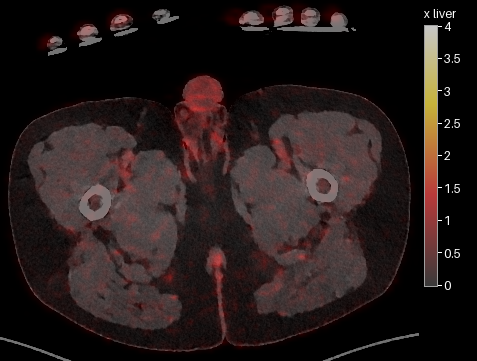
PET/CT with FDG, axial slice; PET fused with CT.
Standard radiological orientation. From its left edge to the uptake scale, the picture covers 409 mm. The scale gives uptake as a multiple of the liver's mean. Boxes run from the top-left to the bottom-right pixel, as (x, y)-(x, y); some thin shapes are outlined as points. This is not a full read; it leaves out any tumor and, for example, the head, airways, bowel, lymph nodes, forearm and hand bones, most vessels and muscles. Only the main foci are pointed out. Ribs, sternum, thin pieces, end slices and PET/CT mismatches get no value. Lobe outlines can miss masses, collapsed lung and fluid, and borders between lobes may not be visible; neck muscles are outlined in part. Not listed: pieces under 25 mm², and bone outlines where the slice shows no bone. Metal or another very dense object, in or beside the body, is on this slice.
Upper thighs.
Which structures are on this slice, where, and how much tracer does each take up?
Outlined structures:
- Left gluteus maximus: (261, 224)-(360, 312); about 0.2 x liver
- Right gluteus maximus: (73, 239)-(177, 326); about 0.2 x liver
- Left femur: (306, 167)-(338, 202); about 0.2 x liver
- Right femur: (79, 183)-(112, 218); about 0.2 x liver